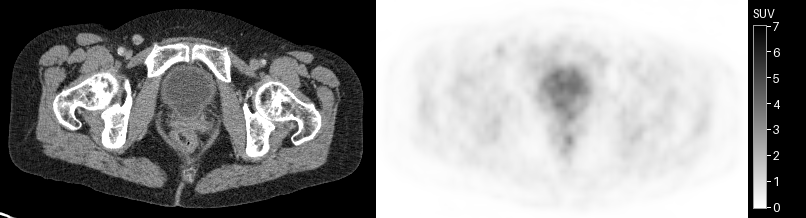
[18F]FDG PET/CT, transverse slice; CT on the left, PET in inverted gray scale on the right.
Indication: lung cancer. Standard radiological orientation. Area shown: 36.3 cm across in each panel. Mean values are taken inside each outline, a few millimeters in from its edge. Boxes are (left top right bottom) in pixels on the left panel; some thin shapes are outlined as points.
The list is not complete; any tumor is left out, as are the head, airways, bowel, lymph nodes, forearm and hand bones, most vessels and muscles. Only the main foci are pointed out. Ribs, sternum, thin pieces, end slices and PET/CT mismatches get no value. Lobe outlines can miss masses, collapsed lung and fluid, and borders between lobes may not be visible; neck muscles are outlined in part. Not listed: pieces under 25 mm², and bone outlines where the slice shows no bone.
Pelvic level.
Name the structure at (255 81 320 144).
Left femur, mean SUV 0.6.
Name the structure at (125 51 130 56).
Right femoral vein.
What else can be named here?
Left femoral vein: (250 58 259 68)
Right pubis: (146 43 187 76); mean SUV 1.2
Right femur: (53 72 117 129); mean SUV 0.8
Left femoral artery: (260 60 265 65)
Right iliopsoas muscle: (86 46 113 67); mean SUV 0.6
Right gluteus maximus: outline 45,121 69,134 81,135 105,154 149,163 161,172 161,184 131,181 49,153 40,140 40,129; mean SUV 0.5
Left iliopsoas muscle: (271 57 301 90); mean SUV 0.8
Bladder: (162 64 214 116); SUV up to 4.0 here
Right femoral artery: (117 48 124 54)
Right acetabulum and ischium: (102 80 132 148); mean SUV 1.1
Left gluteus maximus: outline 319,140 327,141 326,154 312,167 290,171 269,181 222,188 212,193 205,193 200,188 203,177 216,169 255,165 288,149; mean SUV 0.5
Left acetabulum and ischium: (243 103 273 156); mean SUV 1.1
Left pubis: (193 45 230 82); mean SUV 1.1